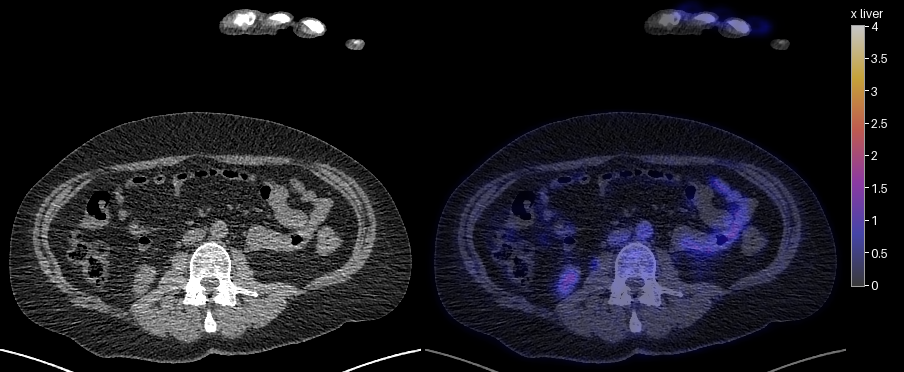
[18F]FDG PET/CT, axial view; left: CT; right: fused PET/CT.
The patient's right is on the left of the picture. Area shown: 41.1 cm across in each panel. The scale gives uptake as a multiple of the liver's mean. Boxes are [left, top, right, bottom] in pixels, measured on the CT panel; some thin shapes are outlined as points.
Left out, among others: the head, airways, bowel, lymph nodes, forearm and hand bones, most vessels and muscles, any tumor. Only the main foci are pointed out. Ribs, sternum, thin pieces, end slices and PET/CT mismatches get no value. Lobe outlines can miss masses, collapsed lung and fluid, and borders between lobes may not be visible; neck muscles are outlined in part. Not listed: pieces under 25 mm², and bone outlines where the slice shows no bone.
The slice passes through the abdomen.
Right kidney, [131, 263, 155, 295], mean uptake 1.0 times the liver's. Aorta, [210, 220, 227, 239], mean uptake 0.8 times the liver's. Inferior vena cava, [182, 228, 204, 244], mean uptake 0.6 times the liver's. Left deep back muscles [218, 295, 280, 336]: mean uptake 0.2 times the liver's. Right deep back muscles [138, 300, 200, 339]: mean uptake 0.2 times the liver's. The left psoas is at [232, 249, 254, 284], mean uptake 0.3 times the liver's. The right psoas is at [161, 254, 186, 288], mean uptake 0.3 times the liver's. Vertebrae (parts of two levels) [184, 243, 255, 305] and [195, 292, 205, 305] and [215, 294, 225, 304] and [204, 312, 215, 331]: mean uptake 0.6 times the liver's.